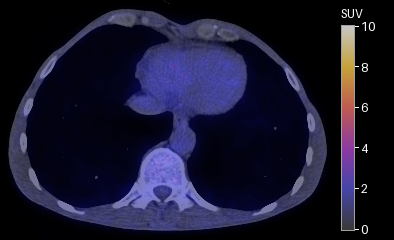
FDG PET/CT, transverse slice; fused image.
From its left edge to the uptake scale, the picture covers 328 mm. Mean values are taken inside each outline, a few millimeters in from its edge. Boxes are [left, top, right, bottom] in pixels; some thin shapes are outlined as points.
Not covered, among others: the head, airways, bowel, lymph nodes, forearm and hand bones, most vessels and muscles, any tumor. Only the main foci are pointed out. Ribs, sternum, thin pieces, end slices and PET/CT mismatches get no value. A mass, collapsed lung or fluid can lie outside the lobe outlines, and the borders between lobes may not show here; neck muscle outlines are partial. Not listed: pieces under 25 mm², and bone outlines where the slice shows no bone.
Thoracic level.
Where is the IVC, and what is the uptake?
At [129, 97, 164, 114]; mean SUV 1.6.
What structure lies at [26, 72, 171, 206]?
Lower lobe of the right lung, mean SUV 0.4.
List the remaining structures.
Aorta: [169, 126, 196, 153]; mean SUV 1.6
Right ventricle: [154, 47, 230, 91]; mean SUV 1.7
Upper lobe of the left lung: [237, 41, 293, 94]; mean SUV 0.4
Heart muscle: outline 229,55 244,58 250,69 247,93 228,113 219,116 200,113 189,102 189,94 215,64
Left ventricle: [208, 63, 244, 103]; mean SUV 1.8
Left ribs: [285, 69, 297, 89] and [308, 114, 313, 129] and [306, 146, 311, 165] and [292, 177, 302, 193] and [185, 183, 217, 210] and [255, 203, 276, 214]
Vertebra: [132, 149, 193, 208]; mean SUV 2.0
Right ribs: [41, 58, 56, 76] and [24, 98, 33, 114] and [21, 134, 25, 151] and [29, 167, 39, 188] and [112, 183, 140, 207] and [58, 200, 82, 213]
Middle lobe of the right lung: [44, 26, 164, 80]; mean SUV 0.3
Left paraspinal muscles: [166, 207, 222, 228]; mean SUV 1.0
Right paraspinal muscles: [111, 206, 159, 226]; mean SUV 0.9
Lower lobe of the left lung: [188, 87, 307, 210]; mean SUV 0.5